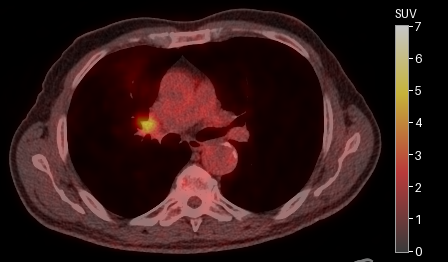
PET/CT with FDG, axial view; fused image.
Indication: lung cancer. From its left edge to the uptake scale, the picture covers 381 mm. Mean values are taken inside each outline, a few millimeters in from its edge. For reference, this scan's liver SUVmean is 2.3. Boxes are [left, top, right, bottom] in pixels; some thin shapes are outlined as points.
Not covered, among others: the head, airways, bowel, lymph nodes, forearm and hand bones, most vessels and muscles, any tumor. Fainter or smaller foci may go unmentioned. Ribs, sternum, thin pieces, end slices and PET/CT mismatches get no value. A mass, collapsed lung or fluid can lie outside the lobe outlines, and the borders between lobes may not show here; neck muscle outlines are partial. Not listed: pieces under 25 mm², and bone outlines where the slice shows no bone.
The slice passes through the chest.
Lower lobe of the left lung, [222, 142, 316, 210], mean SUV 0.4, well below the liver. Lower lobe of the right lung [88, 143, 189, 216]: mean SUV 0.4, well below the liver. Upper lobe of the left lung [182, 37, 323, 155]: mean SUV 0.4, well below the liver. Upper lobe of the right lung, [67, 46, 179, 184], mean SUV 0.6, well below the liver. Aorta, [202, 142, 236, 175] and [160, 71, 192, 101], mean SUV 1.8, below the liver. Pulmonary artery [150, 82, 216, 133] and [233, 128, 249, 141]: mean SUV 1.9, below the liver. Left paraspinal muscles, [200, 219, 241, 238], mean SUV 0.8. The right paraspinal muscles are at [153, 220, 190, 238], mean SUV 0.9. The left scapula is at outline 356,133 360,138 356,149 344,157 335,178 315,195 314,191 337,171 339,158 346,143. Right scapula at outline 36,154 44,156 56,186 70,201 80,206 83,212 65,201 56,190 50,176 34,165 32,158. Sternum: [168, 29, 210, 46]. The vertebrae (parts of two levels) are at [160, 165, 230, 225] and [191, 219, 201, 230], mean SUV 1.7. Right ribs: [73, 51, 104, 87] and [57, 119, 67, 161] and outline 82,191 92,196 103,206 110,221 91,210 80,195 and outline 172,191 175,201 153,224 128,223 157,206. Left ribs at [277, 37, 307, 58] and [322, 99, 332, 156] and outline 217,188 227,201 243,209 249,215 238,218 215,202 212,194 and outline 304,191 307,191 307,193 295,210 283,218 274,218 281,212 285,203.
A focus of increased uptake lies in the chest, right of the midline, next to the upper lobe of the right lung and the pulmonary artery, at [137, 117, 154, 133]; SUV up to 4.9 here.